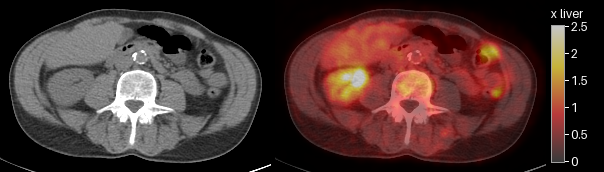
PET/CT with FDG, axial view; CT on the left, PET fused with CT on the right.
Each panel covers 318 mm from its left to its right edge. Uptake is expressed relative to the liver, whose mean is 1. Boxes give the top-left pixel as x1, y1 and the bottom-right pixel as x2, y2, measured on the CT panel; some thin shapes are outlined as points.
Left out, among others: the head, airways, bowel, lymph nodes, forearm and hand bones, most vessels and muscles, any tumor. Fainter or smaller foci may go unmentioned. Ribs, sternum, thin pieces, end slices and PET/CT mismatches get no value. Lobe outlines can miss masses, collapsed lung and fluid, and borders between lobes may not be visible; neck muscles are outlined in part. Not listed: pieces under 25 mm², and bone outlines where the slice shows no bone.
The slice passes through the abdomen.
Gallbladder: x1=121 y1=28 x2=132 y2=41. The right kidney is at x1=48 y1=68 x2=92 y2=104, about 1.9 x liver. Liver, x1=46 y1=22 x2=124 y2=68, mean uptake on this slice 1.0 times the whole liver's mean. Aorta at x1=133 y1=50 x2=147 y2=63. IVC: x1=115 y1=56 x2=132 y2=68. Left paraspinal muscles, x1=138 y1=117 x2=179 y2=153, about 0.6 x liver. The right paraspinal muscles are at x1=87 y1=117 x2=128 y2=150, about 0.5 x liver. The left psoas muscle is at x1=161 y1=80 x2=184 y2=109, about 0.4 x liver. Right psoas muscle x1=85 y1=73 x2=114 y2=106: about 0.6 x liver. Vertebrae (parts of two levels), outline 136,70 152,76 155,82 154,103 171,111 157,113 151,121 144,112 140,113 136,117 131,142 132,122 126,112 119,116 109,109 97,112 115,100 121,76 and x1=120 y1=115 x2=126 y2=121 and x1=140 y1=116 x2=146 y2=122, about 1.2 x liver.
Increased uptake in or close to the right kidney lies at x1=66 y1=69 x2=90 y2=87; peak above the display maximum of 2.5 x liver.